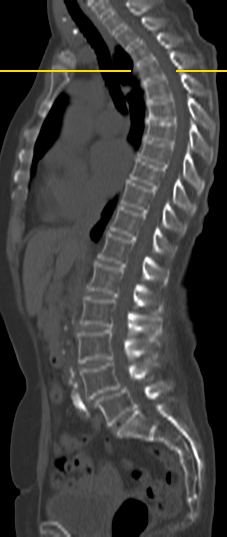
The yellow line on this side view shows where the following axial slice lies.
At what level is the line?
The line runs through the body of T4.
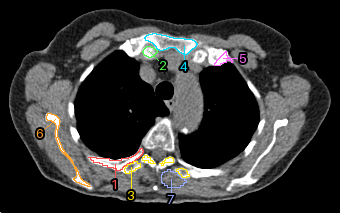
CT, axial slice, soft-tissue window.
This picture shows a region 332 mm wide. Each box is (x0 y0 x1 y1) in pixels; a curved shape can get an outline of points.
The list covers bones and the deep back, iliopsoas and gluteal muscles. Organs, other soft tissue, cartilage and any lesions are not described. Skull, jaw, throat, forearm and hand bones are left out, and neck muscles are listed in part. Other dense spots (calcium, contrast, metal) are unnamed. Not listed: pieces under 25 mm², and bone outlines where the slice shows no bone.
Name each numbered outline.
1: right 5th rib
2: right clavicle
3: T5 vertebra
4: sternum
5: left 1st rib
6: right scapula
7: left deep back muscles
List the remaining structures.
T4 vertebra: (145 120 173 150) and (156 164 164 170)
Left 2nd rib: (248 81 260 97)
Left 3rd rib: (258 120 263 134)
Left 4th rib: (245 141 253 156)
Left 5th rib: (178 159 221 176)
Right 1st rib: (119 43 129 54)
Right 2nd rib: (80 64 93 81)
Right 3rd rib: (68 102 73 117)
Right 4th rib: (71 128 78 142)
Left clavicle: (189 49 206 61)
Left scapula: outline 280,119 286,119 286,123 276,130 273,144 253,169 251,175 254,181 246,184 236,183 229,188 231,181 243,177 268,147 273,137 274,123
Right deep back muscles: (127 168 153 185)